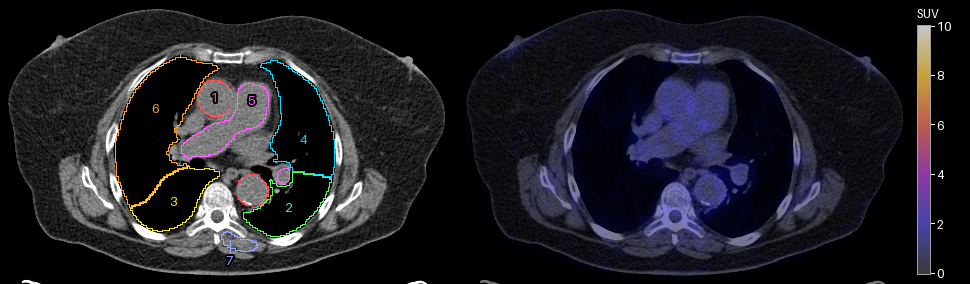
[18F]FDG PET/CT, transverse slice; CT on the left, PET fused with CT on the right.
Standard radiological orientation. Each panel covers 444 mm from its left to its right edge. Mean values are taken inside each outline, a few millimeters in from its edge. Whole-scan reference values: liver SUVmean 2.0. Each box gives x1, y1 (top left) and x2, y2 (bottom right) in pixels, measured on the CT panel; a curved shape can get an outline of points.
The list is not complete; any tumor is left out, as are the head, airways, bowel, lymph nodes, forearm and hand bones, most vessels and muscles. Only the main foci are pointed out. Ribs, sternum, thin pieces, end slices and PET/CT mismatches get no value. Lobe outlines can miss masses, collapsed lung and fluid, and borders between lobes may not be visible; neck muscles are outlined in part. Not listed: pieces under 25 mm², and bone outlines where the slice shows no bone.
Chest.
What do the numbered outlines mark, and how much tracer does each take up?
1: aorta, SUVmean 1.3, below the liver
2: left lower lobe, SUVmean 0.4, well below the liver
3: right lower lobe, SUVmean 0.3, well below the liver
4: left upper lobe, SUVmean 0.3, well below the liver
5: pulmonary artery, SUVmean 1.2, below the liver
6: right upper lobe, SUVmean 0.3, well below the liver
7: left deep back muscles, SUVmean 0.7
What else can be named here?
Right deep back muscles: x1=181 y1=229 x2=211 y2=248; SUVmean 0.6
Left scapula: x1=337 y1=183 x2=361 y2=209
Right scapula: x1=82 y1=168 x2=112 y2=207
Sternum: x1=213 y1=52 x2=244 y2=62
Vertebrae (parts of two levels): outline 212,183 222,183 228,189 232,197 228,216 245,229 245,236 228,227 219,230 203,227 187,235 187,228 206,215 203,197 207,186 and x1=213 y1=234 x2=219 y2=242; SUVmean 1.3
Right ribs: x1=129 y1=60 x2=163 y2=90 and x1=106 y1=125 x2=117 y2=153 and x1=110 y1=175 x2=122 y2=202 and x1=192 y1=205 x2=203 y2=224 and x1=133 y1=223 x2=166 y2=239
Left ribs: x1=290 y1=63 x2=316 y2=85 and x1=335 y1=134 x2=340 y2=165 and x1=318 y1=194 x2=333 y2=219 and x1=231 y1=208 x2=237 y2=222 and x1=269 y1=232 x2=300 y2=244